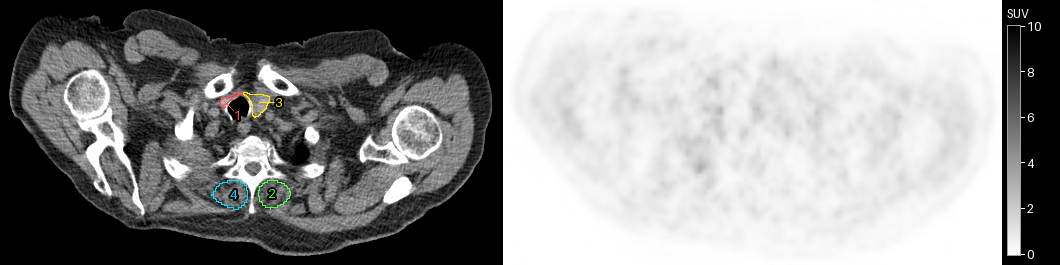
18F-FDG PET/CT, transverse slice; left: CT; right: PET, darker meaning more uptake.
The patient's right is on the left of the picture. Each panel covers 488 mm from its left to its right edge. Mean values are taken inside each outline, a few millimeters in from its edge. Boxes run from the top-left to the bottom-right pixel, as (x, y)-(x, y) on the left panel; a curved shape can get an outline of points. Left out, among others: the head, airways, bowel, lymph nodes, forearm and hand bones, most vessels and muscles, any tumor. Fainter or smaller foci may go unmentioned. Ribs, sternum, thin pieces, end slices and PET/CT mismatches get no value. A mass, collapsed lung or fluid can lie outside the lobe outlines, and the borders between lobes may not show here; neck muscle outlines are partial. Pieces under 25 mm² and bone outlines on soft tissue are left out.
The slice passes through the thoracic inlet.
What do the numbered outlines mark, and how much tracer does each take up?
1: right lobe of the thyroid
2: left paraspinal muscles, mean SUV 0.7
3: left lobe of the thyroid, mean SUV 1.4
4: right paraspinal muscles, mean SUV 0.7
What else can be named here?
Left clavicle: (259, 67)-(299, 94); mean SUV 0.9
Right clavicle: (203, 72)-(233, 96); mean SUV 1.2
Left humerus: (392, 106)-(442, 159); mean SUV 0.5
Right humerus: (64, 70)-(109, 122); mean SUV 0.7
Left scapula: (360, 137)-(410, 165) and (383, 177)-(413, 203); mean SUV 1.0
Right scapula: outline (109, 107) (112, 121) (124, 136) (122, 151) (129, 161) (142, 211) (132, 199) (134, 183) (131, 173) (111, 147) (106, 147) (99, 157) (111, 191) (109, 195) (94, 185) (97, 174) (87, 158) (81, 157) (95, 141) (95, 136) (83, 129) (79, 122) (96, 118); mean SUV 0.7
Vertebrae (parts of two levels): (235, 136)-(269, 152) and outline (239, 156) (266, 156) (270, 167) (286, 176) (262, 179) (251, 198) (250, 188) (243, 179) (224, 176) (238, 162) and (250, 205)-(254, 212); mean SUV 0.6
Right ribs: (175, 111)-(192, 139) and (218, 152)-(234, 164) and (164, 159)-(186, 178)
Left ribs: (305, 128)-(318, 142) and (274, 153)-(281, 162) and (302, 165)-(323, 176)